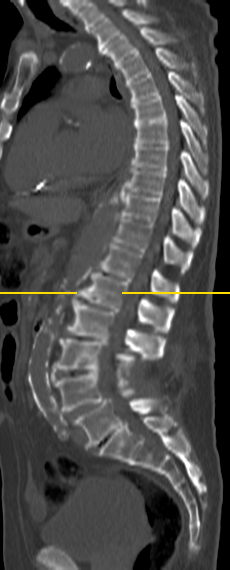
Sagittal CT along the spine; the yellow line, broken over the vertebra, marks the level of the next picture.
The slice is at L1.
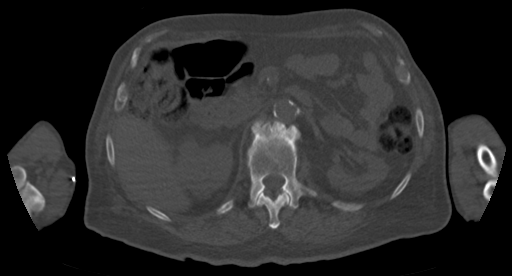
CT, axial slice, bone window.
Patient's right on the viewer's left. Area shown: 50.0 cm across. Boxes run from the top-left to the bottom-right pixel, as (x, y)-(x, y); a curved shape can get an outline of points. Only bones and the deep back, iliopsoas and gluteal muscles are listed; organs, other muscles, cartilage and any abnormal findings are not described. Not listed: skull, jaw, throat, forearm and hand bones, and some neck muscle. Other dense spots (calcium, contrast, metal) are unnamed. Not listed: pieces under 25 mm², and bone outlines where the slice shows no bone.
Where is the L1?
At (248, 127)-(316, 208).
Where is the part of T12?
At (257, 192)-(288, 228).
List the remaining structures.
Left paraspinal muscles: (281, 201)-(347, 240)
Right ribs: (115, 90)-(126, 109) and (106, 135)-(113, 164) and (217, 201)-(232, 212) and (146, 206)-(170, 220)
Right paraspinal muscles: (189, 209)-(265, 241)
Left ribs: (402, 72)-(410, 83) and (415, 109)-(422, 135) and (392, 172)-(410, 197) and (334, 201)-(364, 209)
Left psoas muscle: (304, 159)-(308, 171)